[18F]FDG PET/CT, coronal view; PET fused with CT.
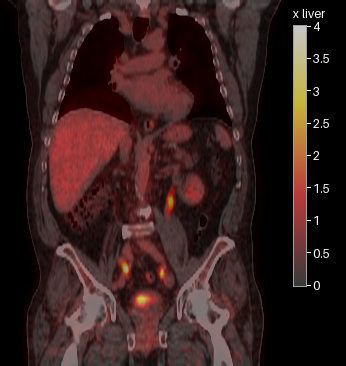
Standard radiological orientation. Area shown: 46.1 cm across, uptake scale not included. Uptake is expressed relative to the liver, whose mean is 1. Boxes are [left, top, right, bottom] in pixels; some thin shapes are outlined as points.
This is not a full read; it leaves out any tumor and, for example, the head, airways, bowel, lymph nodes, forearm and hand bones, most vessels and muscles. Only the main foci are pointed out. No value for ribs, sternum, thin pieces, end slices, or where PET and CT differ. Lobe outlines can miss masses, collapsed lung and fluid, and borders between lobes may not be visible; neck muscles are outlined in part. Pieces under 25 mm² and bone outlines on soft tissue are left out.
The plane lies in the middle of the trunk.
| Structure | Location | Uptake |
|---|---|---|
| left adrenal gland | [164, 156, 166, 162] | - |
| urinary bladder | [131, 291, 161, 309] | peak uptake 3.3 times the liver's mean |
| left kidney | [177, 172, 204, 205] | - |
| liver | [49, 109, 124, 212] | here 1.1 times the whole liver's mean |
| left lower lobe | [218, 113, 231, 124] | - |
| right lower lobe | [59, 94, 130, 121] | mean uptake 0.4 times the liver's |
| right middle lobe | [67, 78, 114, 96] | mean uptake 0.3 times the liver's |
| left upper lobe | [168, 16, 225, 115] | mean uptake 0.2 times the liver's |
| right upper lobe | [69, 19, 123, 83] | mean uptake 0.2 times the liver's |
| pancreas | [181, 153, 197, 168] | - |
| spleen | [215, 125, 231, 149] | mean uptake 0.5 times the liver's |
| stomach | [163, 125, 191, 143] | mean uptake 0.7 times the liver's |
| myocardium | [164, 84, 192, 121] | mean uptake 0.5 times the liver's |
| left atrium | [126, 75, 171, 112] | mean uptake 0.6 times the liver's |
| left ventricle | [166, 91, 178, 112] | - |
| aorta | [135, 150, 149, 199] and [143, 34, 163, 49] | mean uptake 0.7 times the liver's |
| right iliac artery | [117, 257, 123, 262] | - |
| right external iliac artery | [112, 282, 116, 287] | - |
| left iliac vein | [138, 241, 165, 265] and [164, 272, 172, 287] | mean uptake 0.6 times the liver's |
| right iliac vein | [122, 244, 129, 259] and [118, 275, 124, 287] | - |
| inferior vena cava | [119, 125, 131, 162] | - |
| portal and splenic vein | [175, 150, 182, 159] | - |
| pulmonary artery | [120, 53, 163, 74] | mean uptake 0.7 times the liver's |
| left gluteus medius | [223, 250, 244, 296] | mean uptake 0.3 times the liver's |
| right gluteus medius | [46, 266, 66, 306] | mean uptake 0.2 times the liver's |
| left gluteus minimus | [211, 260, 225, 302] | mean uptake 0.3 times the liver's |
| right gluteus minimus | [62, 260, 78, 302] | mean uptake 0.3 times the liver's |
| left iliopsoas | [158, 213, 214, 284] | mean uptake 0.2 times the liver's |
| right iliopsoas | [77, 250, 114, 287] | mean uptake 0.3 times the liver's |
| left ilium and acetabulum | outline 218,238 230,238 233,241 233,246 231,249 226,249 225,252 221,253 208,275 208,293 210,296 193,296 188,302 184,302 181,307 180,318 178,318 176,300 179,291 190,281 192,275 196,274 197,269 200,269 203,263 206,262 | mean uptake 0.4 times the liver's |
| left inferior pubic (ischiopubic) ramus | [158, 332, 166, 346] | - |
| right ilium and acetabulum | outline 62,244 69,244 76,253 79,262 92,275 94,281 110,291 115,303 114,321 112,321 109,310 106,306 103,306 102,302 85,302 83,299 84,285 80,281 76,269 66,256 57,256 57,247 61,247 | mean uptake 0.4 times the liver's |
| right inferior pubic (ischiopubic) ramus | [127, 335, 134, 349] | - |
| left femur | [185, 294, 231, 365] | mean uptake 0.2 times the liver's |
| right femur | [62, 300, 107, 365] | mean uptake 0.2 times the liver's |
| left humerus | [222, 0, 239, 8] | - |
| right humerus | [49, 0, 70, 8] | - |
| vertebrae (parts of two levels) | [137, 0, 149, 8] and [139, 206, 149, 215] and [138, 225, 143, 227] | - |
| right ribs | [101, 13, 109, 21] and [83, 25, 91, 33] and [70, 50, 75, 58] and [68, 63, 72, 71] and [63, 78, 69, 83] and [58, 91, 64, 99] and [52, 113, 57, 121] and [44, 138, 49, 143] and [42, 163, 45, 168] | - |
| left ribs | [176, 6, 186, 15] and [195, 19, 204, 24] and [206, 31, 211, 37] and [211, 47, 216, 52] and [214, 59, 218, 65] and [216, 72, 221, 80] and [220, 88, 226, 96] and [226, 106, 231, 118] and [233, 131, 238, 140] and [237, 156, 240, 162] and [237, 181, 240, 187] | - |
On PET there is increased uptake at [137, 294, 149, 302], in or next to the urinary bladder (peak uptake 3.3 times the liver's mean).
There is increased uptake outside the named organs at [121, 263, 128, 274] and [160, 272, 164, 274] (brightest of these: peak above 4 times the liver's mean, the top of the scale). Uptake is also increased at [168, 197, 172, 209] (peak uptake 3.0 times the liver's mean).